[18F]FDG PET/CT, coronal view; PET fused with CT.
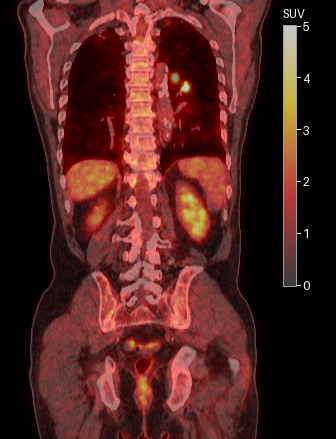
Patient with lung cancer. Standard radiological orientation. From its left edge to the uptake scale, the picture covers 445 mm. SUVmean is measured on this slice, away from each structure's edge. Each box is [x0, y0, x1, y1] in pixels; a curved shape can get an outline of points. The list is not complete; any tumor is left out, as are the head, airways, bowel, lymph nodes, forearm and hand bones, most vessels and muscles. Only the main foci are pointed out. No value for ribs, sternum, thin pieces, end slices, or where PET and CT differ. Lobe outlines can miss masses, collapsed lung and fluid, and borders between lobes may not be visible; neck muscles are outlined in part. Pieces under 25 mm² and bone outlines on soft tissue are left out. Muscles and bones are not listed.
The plane lies in the back part of the trunk.
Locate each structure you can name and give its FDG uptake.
Left kidney [176, 182, 209, 239]: SUVmean about 3.0. Right kidney: [87, 206, 101, 226]. The liver is at [67, 161, 115, 198], SUVmean about 2.5. The left lower lobe is at [160, 84, 225, 172] and [168, 66, 187, 80], SUVmean about 0.8. Right lower lobe, [62, 75, 124, 172], SUVmean about 0.8. The left upper lobe is at [159, 19, 218, 95], SUVmean about 0.6. The right upper lobe is at [69, 30, 124, 91], SUVmean about 0.7. Spleen [177, 158, 225, 211]: SUVmean about 2.0. The aorta is at [157, 64, 173, 138], SUVmean about 1.6.
On PET there is increased uptake at [186, 195, 192, 200], [190, 214, 193, 215] and [193, 229, 196, 232], in or next to the left kidney (highest among them: peak SUV 4.9 in this picture).
A focus of increased uptake lies in the left lung field, in or next to the left lower lobe, at [171, 73, 177, 82]; peak over SUV 5, where the scale ends. Focal uptake in the left lung field, in or next to the left lower lobe, at [182, 83, 189, 91]: peak over SUV 5, where the scale ends.